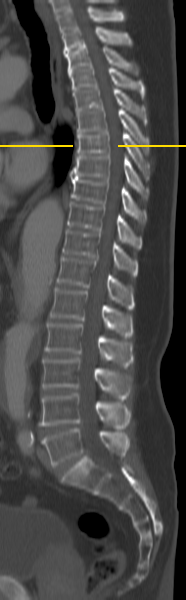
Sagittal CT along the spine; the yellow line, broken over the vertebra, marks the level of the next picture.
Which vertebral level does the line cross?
The slice is at T7.
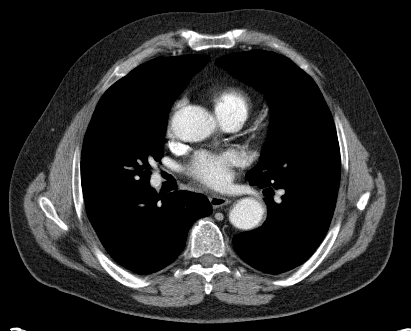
CT, axial slice, soft-tissue window.
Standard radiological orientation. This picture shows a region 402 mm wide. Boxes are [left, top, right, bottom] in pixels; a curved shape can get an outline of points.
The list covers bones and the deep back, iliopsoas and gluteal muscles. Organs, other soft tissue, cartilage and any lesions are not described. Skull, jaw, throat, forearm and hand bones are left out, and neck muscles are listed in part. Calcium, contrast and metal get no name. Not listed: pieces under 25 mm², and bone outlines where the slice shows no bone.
The part of T6 is at [205, 284, 211, 292]. T7: [191, 221, 224, 257] and [175, 264, 230, 280] and [232, 270, 239, 277]. Left rib 6 at [335, 122, 347, 169]. Left rib 7: outline 334,227 337,227 336,235 321,262 291,285 274,283 290,278 301,269. The right rib 6 is at [72, 153, 82, 220]. Right rib 7: outline 97,253 105,256 123,272 144,279 147,285 124,285 104,268. Sternum: [189, 33, 233, 49]. The left scapula is at [358, 193, 368, 209]. Right scapula at [40, 198, 65, 229]. Left paraspinal muscles: [214, 275, 254, 295]. Right paraspinal muscles at [163, 275, 202, 297].